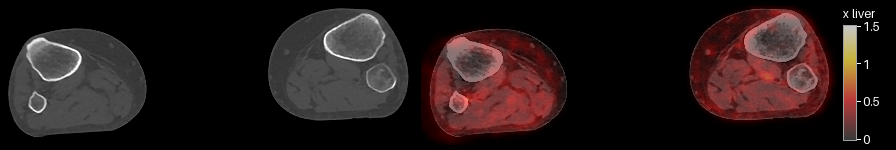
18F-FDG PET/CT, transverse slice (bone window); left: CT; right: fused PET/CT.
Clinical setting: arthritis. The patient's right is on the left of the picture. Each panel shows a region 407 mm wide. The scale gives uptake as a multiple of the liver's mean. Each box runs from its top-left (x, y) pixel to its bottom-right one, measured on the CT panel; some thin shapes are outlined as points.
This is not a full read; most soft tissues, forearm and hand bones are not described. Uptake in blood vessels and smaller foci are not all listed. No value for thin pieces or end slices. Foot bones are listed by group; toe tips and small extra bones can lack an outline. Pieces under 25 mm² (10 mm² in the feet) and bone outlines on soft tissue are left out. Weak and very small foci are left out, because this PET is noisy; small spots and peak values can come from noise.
The slice passes through the lower legs.
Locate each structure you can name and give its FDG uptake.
| Structure | Location | Uptake |
|---|---|---|
| left fibula | (365, 63) to (396, 91) | about 0.1 x liver |
| right fibula | (29, 91) to (46, 111) | about 0.3 x liver |
| left tibia | (322, 12) to (386, 61) | about 0.1 x liver |
| right tibia | (26, 35) to (81, 81) | about 0.1 x liver |